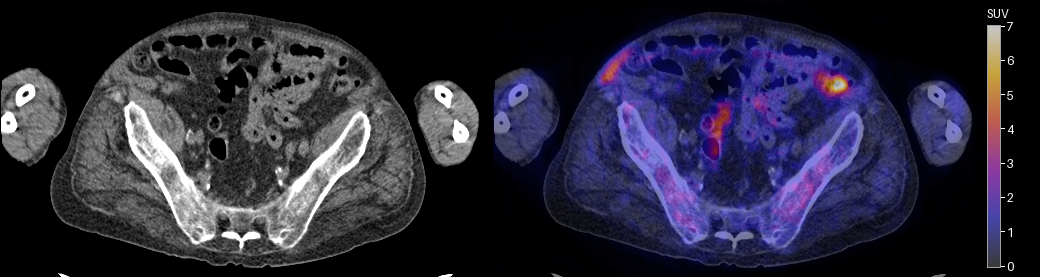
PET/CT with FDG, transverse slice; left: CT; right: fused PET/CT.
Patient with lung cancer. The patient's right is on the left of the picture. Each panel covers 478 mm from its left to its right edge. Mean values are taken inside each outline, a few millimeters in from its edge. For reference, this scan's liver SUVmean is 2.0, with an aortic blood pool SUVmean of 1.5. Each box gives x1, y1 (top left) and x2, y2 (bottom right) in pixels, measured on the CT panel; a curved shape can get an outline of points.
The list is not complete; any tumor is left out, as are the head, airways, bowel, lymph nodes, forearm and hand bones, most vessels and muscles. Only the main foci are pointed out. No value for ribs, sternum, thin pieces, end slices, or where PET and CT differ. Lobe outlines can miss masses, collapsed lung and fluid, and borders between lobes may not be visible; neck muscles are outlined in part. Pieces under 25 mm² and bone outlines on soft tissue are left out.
Pelvis.
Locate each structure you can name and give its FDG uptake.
Left iliac artery at x1=298 y1=137 x2=308 y2=155. Right iliac artery at x1=186 y1=128 x2=193 y2=143. Left iliac vein at x1=286 y1=142 x2=296 y2=158. Right iliac vein at x1=194 y1=130 x2=203 y2=143. The left deep back muscles are at x1=249 y1=242 x2=271 y2=255, SUVmean 0.5. Right deep back muscles x1=209 y1=239 x2=234 y2=253: SUVmean 0.6. Left gluteus maximus, x1=308 y1=205 x2=380 y2=244, SUVmean 0.6. Right gluteus maximus, x1=86 y1=193 x2=185 y2=246, SUVmean 0.5. Left gluteus medius x1=326 y1=139 x2=407 y2=207: SUVmean 0.8. Right gluteus medius outline 91,119 100,122 106,155 118,167 153,188 159,194 156,198 133,189 84,187 81,147 84,127: SUVmean 0.8. The left gluteus minimus is at outline 378,120 388,120 396,128 396,133 385,144 374,167 341,184 343,174 365,158, SUVmean 0.6. Right gluteus minimus, outline 107,105 113,105 119,113 123,138 150,173 150,179 143,178 123,163 112,150 103,121, SUVmean 0.8. Left iliopsoas, outline 358,100 364,100 364,109 351,117 331,143 320,152 312,152 315,131 338,111, SUVmean 1.0. Right iliopsoas, x1=131 y1=90 x2=183 y2=147, SUVmean 1.2. Left hip bone, outline 358,111 367,116 370,125 364,152 331,185 299,240 293,246 284,247 281,239 288,233 289,205 297,180 334,143, SUVmean 1.8. Right ilium outline 129,102 145,111 154,132 171,148 183,173 193,184 196,202 193,238 197,243 181,229 157,180 132,150 124,115: SUVmean 1.7. The sacrum is at outline 295,182 293,196 288,202 287,229 280,233 277,243 269,238 268,219 261,215 255,216 250,224 259,236 244,240 240,247 236,238 221,235 231,226 231,221 220,210 213,216 214,235 204,240 203,230 197,226 195,190 211,204 259,210 285,196, SUVmean 1.4.
There is also increased uptake at x1=332 y1=77 x2=354 y2=92, x1=110 y1=64 x2=123 y2=78, x1=222 y1=111 x2=234 y2=126 and x1=222 y1=128 x2=227 y2=134 (brightest of these: peak above SUV 7, the top of the scale), outside the named organs.